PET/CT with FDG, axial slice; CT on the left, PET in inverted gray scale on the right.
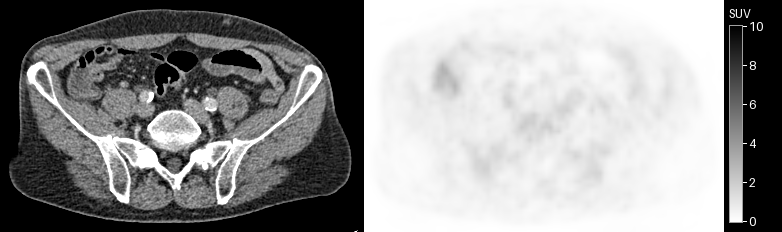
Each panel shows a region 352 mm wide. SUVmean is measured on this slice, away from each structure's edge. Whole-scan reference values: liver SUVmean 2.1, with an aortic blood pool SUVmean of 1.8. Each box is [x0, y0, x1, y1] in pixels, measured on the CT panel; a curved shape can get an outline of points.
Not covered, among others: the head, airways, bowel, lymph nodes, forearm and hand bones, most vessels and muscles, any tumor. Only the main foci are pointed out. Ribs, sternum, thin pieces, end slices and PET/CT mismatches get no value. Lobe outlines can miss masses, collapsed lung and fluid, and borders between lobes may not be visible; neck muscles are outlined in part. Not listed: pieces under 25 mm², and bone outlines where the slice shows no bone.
Pelvis.
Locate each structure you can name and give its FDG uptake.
[{"structure": "left iliac artery", "location": "[204, 97, 217, 111]"}, {"structure": "right iliac artery", "location": "[139, 90, 152, 102]"}, {"structure": "left iliac vein", "location": "[184, 100, 210, 125]", "uptake": "SUVmean 1.5, below the liver"}, {"structure": "right iliac vein", "location": "[136, 103, 153, 117]"}, {"structure": "left deep back muscles", "location": "[179, 175, 212, 206]", "uptake": "SUVmean 0.7"}, {"structure": "right deep back muscles", "location": "[133, 172, 167, 206]", "uptake": "SUVmean 0.6"}, {"structure": "left gluteus maximus", "location": "[238, 166, 287, 199]", "uptake": "SUVmean 0.5"}, {"structure": "right gluteus maximus", "location": "[64, 163, 106, 200]", "uptake": "SUVmean 0.7"}, {"structure": "left gluteus medius", "location": "outline 318,89 323,90 323,109 320,122 306,145 257,173 242,176 242,164 248,154 286,126", "uptake": "SUVmean 0.5"}, {"structure": "right gluteus medius", "location": "outline 31,89 79,137 100,152 106,167 104,174 91,173 44,136 34,116", "uptake": "SUVmean 0.6"}, {"structure": "left iliacus", "location": "outline 295,80 294,100 280,117 246,136 233,133 239,124 259,110 274,107", "uptake": "SUVmean 0.8"}, {"structure": "left psoas", "location": "[216, 87, 247, 122]", "uptake": "SUVmean 1.0"}, {"structure": "right iliopsoas", "location": "[56, 84, 135, 133]", "uptake": "SUVmean 0.7"}, {"structure": "left ilium", "location": "outline 307,64 320,69 320,82 294,113 247,147 235,171 232,194 226,202 218,203 216,177 234,138 252,140 287,113", "uptake": "SUVmean 1.0"}, {"structure": "right ilium", "location": "outline 39,61 46,63 53,91 61,105 94,135 110,135 112,145 129,172 127,202 121,202 110,190 110,175 98,144 82,133 28,80 28,69", "uptake": "SUVmean 1.1"}, {"structure": "sacrum", "location": "outline 114,137 130,138 150,147 157,162 173,175 184,170 196,149 203,149 213,141 230,141 230,146 213,166 204,168 201,163 194,163 181,178 180,188 173,190 153,166 131,165 130,160 113,145 and [151, 143, 189, 151]", "uptake": "SUVmean 1.1"}, {"structure": "vertebra", "location": "[148, 110, 200, 142]", "uptake": "SUVmean 1.6"}]